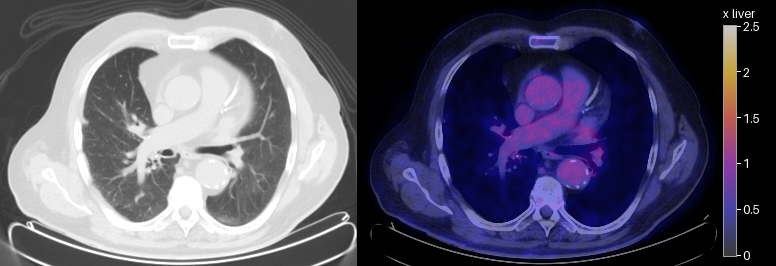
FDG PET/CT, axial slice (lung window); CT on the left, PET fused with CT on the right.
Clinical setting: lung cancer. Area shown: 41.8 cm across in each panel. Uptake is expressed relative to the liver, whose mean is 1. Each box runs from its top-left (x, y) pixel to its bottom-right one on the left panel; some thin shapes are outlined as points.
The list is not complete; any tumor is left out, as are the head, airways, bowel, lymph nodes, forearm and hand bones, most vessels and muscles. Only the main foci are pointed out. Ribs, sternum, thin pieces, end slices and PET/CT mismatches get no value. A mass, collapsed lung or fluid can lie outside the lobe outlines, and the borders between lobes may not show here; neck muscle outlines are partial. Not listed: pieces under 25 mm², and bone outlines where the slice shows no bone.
The slice passes through the chest.
The lower lobe of the left lung is at (206, 152) to (285, 225), about 0.3 x liver. Lower lobe of the right lung (82, 125) to (180, 221): about 0.3 x liver. Middle lobe of the right lung (84, 88) to (156, 147): about 0.3 x liver. Upper lobe of the left lung (210, 38) to (291, 164): about 0.2 x liver. Upper lobe of the right lung, (86, 47) to (157, 100) and (84, 121) to (94, 126) and (86, 104) to (88, 116), about 0.1 x liver. Aorta (166, 76) to (200, 110) and (195, 160) to (229, 188): about 0.9 x liver. The pulmonary artery is at outline (208, 67) (221, 71) (228, 81) (225, 95) (211, 119) (190, 138) (155, 149) (153, 141) (166, 126) (199, 111) (204, 86) (202, 71), about 0.8 x liver. Left paraspinal muscles, (190, 226) to (217, 242), about 0.4 x liver. Right paraspinal muscles (149, 224) to (181, 240): about 0.4 x liver. The left scapula is at outline (322, 141) (324, 142) (324, 145) (319, 156) (307, 172) (300, 178) (301, 173) (311, 162) (313, 150). Right scapula: outline (47, 168) (53, 171) (59, 185) (65, 190) (68, 197) (75, 204) (84, 206) (90, 212) (70, 202) (56, 183) (43, 176) (42, 172). Sternum: (167, 35) to (198, 48). Vertebrae (parts of two levels) at (172, 178) to (200, 205) and (172, 203) to (180, 218) and (190, 206) to (197, 219) and (155, 220) to (170, 230) and (179, 221) to (193, 234) and (202, 223) to (213, 231). Right ribs at (80, 56) to (106, 93) and (75, 124) to (80, 149) and (78, 156) to (88, 183) and outline (170, 201) (173, 205) (172, 211) (148, 230) (118, 226) (104, 212) (108, 210) (123, 221) (141, 224) (161, 214). Left ribs: (257, 44) to (275, 59) and (288, 90) to (295, 113) and (286, 145) to (296, 173) and outline (277, 197) (272, 211) (260, 225) (240, 233) (220, 233) (198, 212) (202, 203) (204, 211) (218, 223) (228, 227) (240, 227) (256, 220).